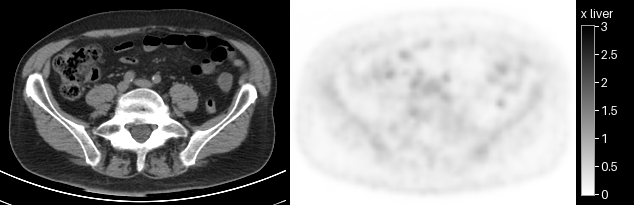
PET/CT with FDG, axial slice; left: CT; right: PET, darker meaning more uptake.
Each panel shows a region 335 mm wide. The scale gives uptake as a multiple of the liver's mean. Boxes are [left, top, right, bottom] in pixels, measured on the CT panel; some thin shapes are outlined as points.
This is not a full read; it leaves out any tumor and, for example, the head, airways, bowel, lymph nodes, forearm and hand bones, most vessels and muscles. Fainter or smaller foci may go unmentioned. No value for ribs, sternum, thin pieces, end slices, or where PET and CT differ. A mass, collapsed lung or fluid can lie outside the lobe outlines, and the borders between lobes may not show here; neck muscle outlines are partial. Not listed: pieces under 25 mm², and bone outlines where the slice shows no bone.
The slice passes through the pelvis.
On this slice:
- Left iliac artery: [152, 75, 160, 83]
- Right iliac artery: [124, 71, 134, 82]
- Left common iliac vein: [134, 79, 151, 87]
- Right common iliac vein: [117, 81, 128, 92]
- Left deep back muscles: [147, 151, 180, 176]; mean uptake 0.3 times the liver's
- Right deep back muscles: [101, 150, 133, 176]; mean uptake 0.3 times the liver's
- Right gluteus maximus: [74, 161, 80, 164]
- Left gluteus medius: outline 249,108 250,120 243,138 224,152 201,157 201,150; mean uptake 0.3 times the liver's
- Right gluteus medius: outline 29,101 34,102 77,142 81,149 80,155 60,149 43,137 29,109; mean uptake 0.3 times the liver's
- Left psoas: [170, 85, 196, 111]; mean uptake 0.3 times the liver's
- Left iliacus: [198, 113, 225, 129]
- Right psoas: [87, 85, 114, 111]; mean uptake 0.4 times the liver's
- Right iliacus: [68, 116, 75, 120]
- Left ilium: outline 246,84 254,88 254,100 209,139 197,152 194,162 186,166 180,155 192,136 221,122 233,109 242,87; mean uptake 0.6 times the liver's
- Right ilium: outline 36,73 41,76 49,101 56,111 65,119 83,127 99,153 95,165 86,161 77,139 27,95 28,78; mean uptake 0.6 times the liver's
- Sacrum: [94, 108, 186, 161]; mean uptake 0.5 times the liver's
- Vertebra: [119, 89, 166, 113]; mean uptake 0.6 times the liver's